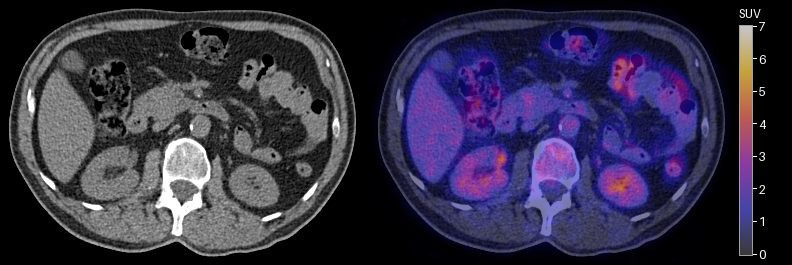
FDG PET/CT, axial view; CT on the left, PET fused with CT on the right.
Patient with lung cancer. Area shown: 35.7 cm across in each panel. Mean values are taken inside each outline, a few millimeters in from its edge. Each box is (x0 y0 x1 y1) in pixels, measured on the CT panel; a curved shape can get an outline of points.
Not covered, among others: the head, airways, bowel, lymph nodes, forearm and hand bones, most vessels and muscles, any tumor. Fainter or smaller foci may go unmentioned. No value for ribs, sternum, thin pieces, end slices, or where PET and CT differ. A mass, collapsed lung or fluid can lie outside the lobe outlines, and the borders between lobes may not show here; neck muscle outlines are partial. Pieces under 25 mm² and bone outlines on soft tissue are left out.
Abdomen.
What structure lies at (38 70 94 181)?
Liver, SUVmean about 1.9.
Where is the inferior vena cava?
At (153 118 171 130).
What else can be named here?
Right kidney: (81 147 139 198); SUVmean about 2.7, above the liver
Left kidney: (229 164 279 206); SUVmean about 2.8, above the liver
Right psoas: (144 150 157 184); SUVmean about 0.8
Left deep back muscles: (186 205 255 244); SUVmean about 0.6
Right deep back muscles: (95 204 169 238); SUVmean about 0.6
Pancreas: (140 84 189 118); SUVmean about 1.8, similar to the liver
Right ribs: (27 88 32 110) and (39 171 54 189) and (83 202 100 209)
Aorta: (190 114 211 135); SUVmean about 2.1, similar to the liver
Left psoas: (212 159 222 192)
Gallbladder: (61 51 83 72); SUVmean about 1.3, below the liver
Left ribs: (332 118 339 135) and (304 182 317 200) and (263 213 280 220)
Vertebrae (parts of two levels): (156 138 210 208) and (194 192 203 208) and (165 198 196 234); SUVmean about 2.2
Increased uptake in or close to the left kidney lies at (242 181 256 190); peak SUV 4.8 in this picture. On PET there is increased uptake at (129 156 135 161), in or next to the right kidney (peak SUV 4.9 in this picture).